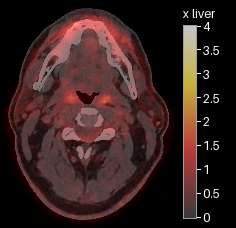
[18F]FDG PET/CT, axial slice; fused image.
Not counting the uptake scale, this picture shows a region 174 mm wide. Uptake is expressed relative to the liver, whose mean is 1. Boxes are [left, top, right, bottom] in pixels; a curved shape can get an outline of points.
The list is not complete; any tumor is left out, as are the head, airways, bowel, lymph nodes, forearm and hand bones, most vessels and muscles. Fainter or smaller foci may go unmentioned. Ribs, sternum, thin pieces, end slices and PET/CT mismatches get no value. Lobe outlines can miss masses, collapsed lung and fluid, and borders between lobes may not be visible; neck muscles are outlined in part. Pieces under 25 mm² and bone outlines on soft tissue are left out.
Level of the upper cervical spine.
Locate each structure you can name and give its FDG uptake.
Outlined structures:
- Cervical vertebra: [72, 113, 109, 127] and [63, 128, 74, 139] and [103, 128, 114, 138]
A focus of increased uptake lies at the level of the upper neck, left of the midline, in front of the spine, at [99, 96, 109, 103]; peak uptake 2.0 times the liver's mean. There is a focus of increased uptake at the level of the upper neck, over 4 cm in front of the spine (peak uptake 1.9 times the liver's mean), at [63, 22, 81, 34]. Focal uptake at the level of the upper neck, right of the midline, in front of the spine, at [66, 94, 75, 102]: peak uptake 1.8 times the liver's mean.